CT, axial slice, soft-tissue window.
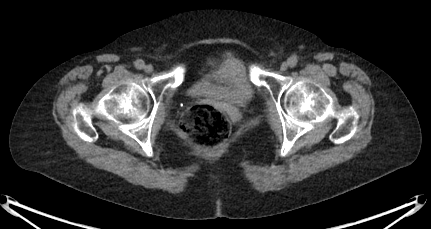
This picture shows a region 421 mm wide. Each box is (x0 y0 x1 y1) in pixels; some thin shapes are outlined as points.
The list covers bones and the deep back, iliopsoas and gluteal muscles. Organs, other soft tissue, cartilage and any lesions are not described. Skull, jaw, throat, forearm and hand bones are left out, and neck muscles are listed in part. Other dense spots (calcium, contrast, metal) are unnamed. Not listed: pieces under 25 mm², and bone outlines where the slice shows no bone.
Pelvic level.
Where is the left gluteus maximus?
Outline 358,141 363,144 350,158 275,189 257,190 247,175 250,167 277,165 294,157.
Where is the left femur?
At (286 80 357 142).
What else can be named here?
Right hip bone around the acetabulum: outline 178,67 184,69 182,81 166,92 156,108 149,134 152,152 148,155 120,126 136,121 153,102 150,93 141,85 142,80 165,75
Right iliopsoas: (110 66 132 79)
Right gluteus maximus: outline 71,138 127,154 161,170 181,173 185,183 178,191 136,183 86,161 71,146
Right femur: (73 81 146 140)
Left hip bone around the acetabulum: outline 251,66 290,78 291,84 281,94 279,102 294,117 311,125 284,155 280,152 283,128 278,110 266,88 251,81
Left iliopsoas: (301 64 324 80)
Right gluteus medius: (58 96 73 123)